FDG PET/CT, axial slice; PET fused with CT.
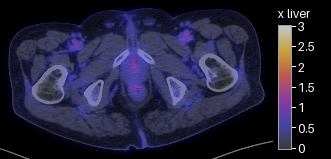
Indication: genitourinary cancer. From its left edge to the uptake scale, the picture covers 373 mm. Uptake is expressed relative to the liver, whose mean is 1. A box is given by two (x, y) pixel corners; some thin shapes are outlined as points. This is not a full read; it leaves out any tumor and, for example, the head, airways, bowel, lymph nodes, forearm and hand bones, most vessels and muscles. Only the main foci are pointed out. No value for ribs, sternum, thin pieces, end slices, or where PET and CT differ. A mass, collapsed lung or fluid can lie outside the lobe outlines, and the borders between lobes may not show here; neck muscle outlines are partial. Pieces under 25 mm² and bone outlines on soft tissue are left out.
The slice passes through the pelvis.
| Structure | Location | Uptake |
|---|---|---|
| left gluteus maximus | outline (240, 87) (244, 89) (243, 96) (228, 108) (167, 132) (157, 133) (151, 129) (148, 120) (151, 113) (179, 108) (198, 99) (224, 96) | mean uptake 0.2 times the liver's |
| right gluteus maximus | (29, 102)-(126, 135) | mean uptake 0.2 times the liver's |
| left iliopsoas | (196, 42)-(212, 54) | mean uptake 0.2 times the liver's |
| right iliopsoas | (51, 54)-(67, 64) | mean uptake 0.2 times the liver's |
| left ischium | (167, 77)-(185, 104) | mean uptake 0.4 times the liver's |
| left pubic bone | (137, 47)-(153, 65) | - |
| right ischium | (84, 80)-(103, 106) | mean uptake 0.4 times the liver's |
| right pubic bone | (113, 50)-(128, 67) | - |
| left femur | (199, 53)-(237, 91) | mean uptake 0.2 times the liver's |
| right femur | (32, 64)-(67, 103) | mean uptake 0.1 times the liver's |